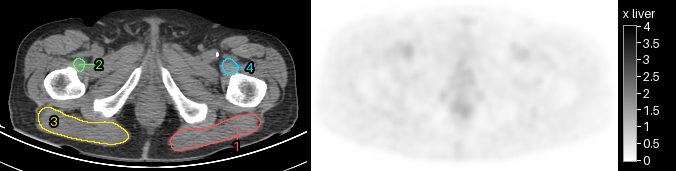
18F-FDG PET/CT, axial view; CT on the left, PET in inverted gray scale on the right.
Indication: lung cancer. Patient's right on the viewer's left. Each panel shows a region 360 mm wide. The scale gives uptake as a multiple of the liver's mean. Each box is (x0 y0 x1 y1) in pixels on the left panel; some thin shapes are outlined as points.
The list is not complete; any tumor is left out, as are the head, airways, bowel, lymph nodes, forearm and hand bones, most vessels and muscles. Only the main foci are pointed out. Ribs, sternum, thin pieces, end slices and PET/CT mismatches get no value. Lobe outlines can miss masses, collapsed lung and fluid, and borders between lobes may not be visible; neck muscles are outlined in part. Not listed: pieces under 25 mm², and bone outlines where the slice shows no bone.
Pelvis.
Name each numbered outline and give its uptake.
1: left gluteus maximus, about 0.3 x liver
2: right iliopsoas muscle
3: right gluteus maximus, about 0.3 x liver
4: left iliopsoas muscle
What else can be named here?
Left ischiopubic ramus and ischium: outline 161,67 168,72 187,99 206,106 202,120 189,123 180,114 163,82; about 0.2 x liver
Right ischiopubic ramus and ischium: outline 137,68 140,68 139,77 120,107 107,117 96,112 95,100 115,94; about 0.3 x liver
Left femur: (227 73 266 107); about 0.2 x liver
Right femur: (43 67 84 100); about 0.3 x liver